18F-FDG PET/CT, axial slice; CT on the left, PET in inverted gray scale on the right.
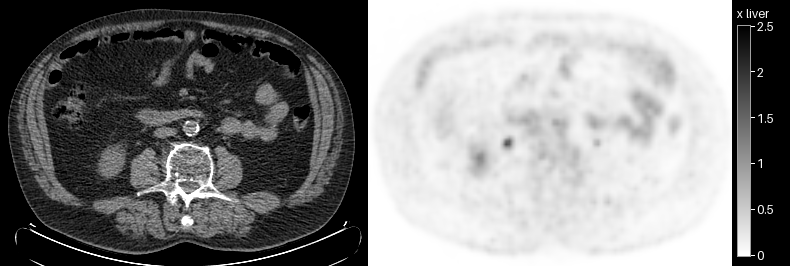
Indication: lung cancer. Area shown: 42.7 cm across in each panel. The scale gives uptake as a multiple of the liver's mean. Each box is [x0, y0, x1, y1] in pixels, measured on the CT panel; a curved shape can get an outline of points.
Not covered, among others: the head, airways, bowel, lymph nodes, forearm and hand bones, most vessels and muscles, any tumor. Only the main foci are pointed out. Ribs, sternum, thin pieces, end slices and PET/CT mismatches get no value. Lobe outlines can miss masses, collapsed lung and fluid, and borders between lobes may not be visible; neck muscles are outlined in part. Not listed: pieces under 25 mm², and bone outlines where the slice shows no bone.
The slice passes through the abdomen.
[{"structure": "right kidney", "location": "[98, 144, 125, 178]"}, {"structure": "aorta", "location": "[182, 120, 199, 135]"}, {"structure": "inferior vena cava", "location": "[154, 126, 175, 138]"}, {"structure": "left deep back muscles", "location": "[192, 200, 249, 235]", "uptake": "mean uptake 0.2 times the liver's"}, {"structure": "right deep back muscles", "location": "[119, 200, 180, 236]", "uptake": "mean uptake 0.2 times the liver's"}, {"structure": "left psoas", "location": "[216, 149, 240, 189]", "uptake": "mean uptake 0.2 times the liver's"}, {"structure": "right psoas", "location": "[130, 149, 157, 187]", "uptake": "mean uptake 0.2 times the liver's"}, {"structure": "vertebrae (parts of two levels)", "location": "[137, 144, 228, 206] and [182, 218, 191, 224]", "uptake": "mean uptake 0.5 times the liver's"}]